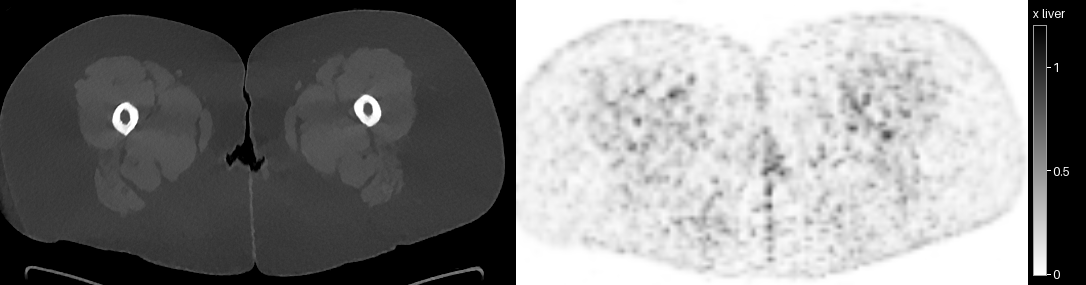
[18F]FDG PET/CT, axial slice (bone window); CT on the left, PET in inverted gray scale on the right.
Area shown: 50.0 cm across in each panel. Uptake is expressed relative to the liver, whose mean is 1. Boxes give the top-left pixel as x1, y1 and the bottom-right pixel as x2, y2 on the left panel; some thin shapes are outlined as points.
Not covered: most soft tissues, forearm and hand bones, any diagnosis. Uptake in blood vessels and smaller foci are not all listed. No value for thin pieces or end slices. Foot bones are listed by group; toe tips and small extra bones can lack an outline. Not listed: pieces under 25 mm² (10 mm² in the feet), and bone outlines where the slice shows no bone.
Thigh level.
Outlined structures:
Right gluteus maximus: x1=104 y1=182 x2=134 y2=208
Left femur: x1=353 y1=92 x2=381 y2=127; mean uptake 0.2 times the liver's
Right femur: x1=112 y1=100 x2=139 y2=134; mean uptake 0.2 times the liver's